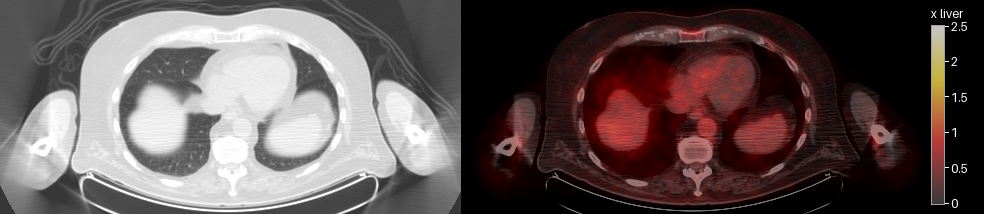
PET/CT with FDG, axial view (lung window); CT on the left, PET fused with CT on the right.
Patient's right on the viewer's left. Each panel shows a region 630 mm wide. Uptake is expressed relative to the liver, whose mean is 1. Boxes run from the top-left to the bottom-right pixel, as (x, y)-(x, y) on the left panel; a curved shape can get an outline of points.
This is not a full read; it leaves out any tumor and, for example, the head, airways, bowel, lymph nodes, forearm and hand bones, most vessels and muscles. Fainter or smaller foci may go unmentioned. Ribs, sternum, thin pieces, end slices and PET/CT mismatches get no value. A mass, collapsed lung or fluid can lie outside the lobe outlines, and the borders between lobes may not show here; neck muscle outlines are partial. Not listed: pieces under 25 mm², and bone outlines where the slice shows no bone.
Level of the lung bases and upper abdomen.
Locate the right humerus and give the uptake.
At (34, 138)-(52, 153); about 0.2 x liver.
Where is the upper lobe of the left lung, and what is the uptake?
At (288, 44)-(326, 85); about 0.1 x liver.
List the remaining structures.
Right ribs: (124, 58)-(136, 73) and (113, 89)-(117, 101) and (114, 120)-(118, 132) and (123, 151)-(139, 169) and (161, 179)-(182, 185)
Liver: (132, 90)-(182, 148)
Spleen: (271, 114)-(320, 150); about 0.7 x liver
Right atrium: (205, 73)-(235, 107); about 0.6 x liver
Left ribs: (294, 40)-(307, 49) and (321, 57)-(332, 71) and (337, 83)-(343, 96) and (340, 109)-(345, 121) and (332, 134)-(340, 148) and (298, 163)-(318, 176)
Lower lobe of the right lung: (119, 80)-(219, 176); about 0.3 x liver
IVC: (201, 97)-(224, 113)
Middle lobe of the right lung: (125, 47)-(216, 85); about 0.3 x liver
Left paraspinal muscles: (237, 175)-(280, 192); about 0.2 x liver
Heart muscle: outline (269, 56) (280, 56) (288, 62) (291, 68) (291, 81) (286, 93) (273, 108) (258, 113) (251, 110) (245, 103) (241, 91) (256, 68); about 0.5 x liver
Sternum: (214, 30)-(240, 42)
Left ventricle: (250, 61)-(286, 104); about 0.5 x liver
Left humerus: (406, 124)-(423, 142); about 0.3 x liver
Right paraspinal muscles: (191, 177)-(228, 193); about 0.2 x liver
Lower lobe of the left lung: outline (325, 75) (336, 90) (339, 113) (336, 131) (326, 149) (318, 158) (290, 170) (276, 171) (259, 162) (254, 156) (253, 148) (258, 140) (258, 124) (265, 115) (271, 112) (278, 114) (267, 132) (266, 143) (276, 153) (301, 155) (313, 152) (331, 136) (335, 115) (328, 99) (316, 92) (294, 96) (297, 86); about 0.2 x liver
Aorta: (233, 117)-(251, 137); about 0.8 x liver
Right ventricle: (222, 53)-(268, 93); about 0.6 x liver
Vertebrae (parts of two levels): (215, 137)-(243, 151) and (215, 153)-(245, 163) and (240, 167)-(244, 170) and outline (244, 170) (245, 174) (240, 176) (234, 183) (233, 189) (235, 194) (231, 195) (232, 185) (230, 181) (218, 172) (228, 172) (232, 175)